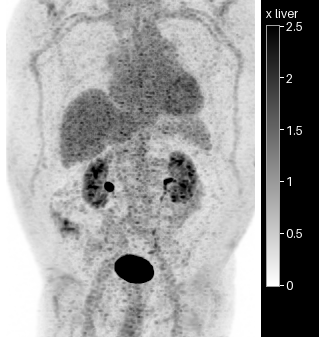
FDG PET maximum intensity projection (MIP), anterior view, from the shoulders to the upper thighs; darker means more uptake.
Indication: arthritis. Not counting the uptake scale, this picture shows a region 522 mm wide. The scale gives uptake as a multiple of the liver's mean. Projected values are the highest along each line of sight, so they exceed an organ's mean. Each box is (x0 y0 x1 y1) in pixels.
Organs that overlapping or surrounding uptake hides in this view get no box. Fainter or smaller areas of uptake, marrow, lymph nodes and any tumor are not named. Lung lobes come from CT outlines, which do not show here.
[{"structure": "heart", "location": "(106 57 205 115)", "uptake": "peak uptake 2.2 times the liver's mean"}, {"structure": "liver", "location": "(58 86 157 164)", "uptake": "projected value about 1.4 x the liver's mean"}, {"structure": "spleen", "location": "(166 108 212 150)", "uptake": "projected value about 1.1 x the liver's mean"}, {"structure": "left kidney", "location": "(161 143 198 203)", "uptake": "peak above 2.5 times the liver's mean, the top of the scale"}, {"structure": "right kidney", "location": "(81 145 114 206)", "uptake": "peak above 2.5 times the liver's mean, the top of the scale"}, {"structure": "urinary bladder", "location": "(113 250 153 284)", "uptake": "peak above 2.5 times the liver's mean, the top of the scale"}]
Further increased uptake at (63 220 67 225) (peak uptake 2.4 times the liver's mean) lies outside the named organs, though on this projection it may overlap them.